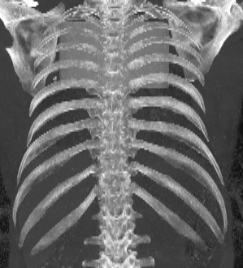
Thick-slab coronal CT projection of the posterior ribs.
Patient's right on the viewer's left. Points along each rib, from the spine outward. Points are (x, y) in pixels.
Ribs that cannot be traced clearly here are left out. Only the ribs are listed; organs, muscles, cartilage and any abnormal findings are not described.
Left 3rd rib: (144, 17)
Right 4th rib: (85, 32) (64, 31)
Left 4th rib: (143, 28) (164, 25)
Right 5th rib: (85, 47) (64, 46)
Left 5th rib: (143, 43) (164, 39)
Right 6th rib: (85, 65) (64, 63)
Left 6th rib: (143, 61) (164, 57)
Right 7th rib: (84, 83) (63, 84) (43, 96)
Left 7th rib: (143, 80) (164, 77) (184, 85)
Right 8th rib: (84, 103) (63, 107) (42, 119)
Left 8th rib: (142, 102) (163, 102) (184, 109)
Right 9th rib: (84, 123) (63, 131) (42, 143)
Left 9th rib: (142, 124) (163, 127) (184, 135)
Right 10th rib: (84, 145) (63, 157) (43, 170)
Left 10th rib: (142, 145) (163, 152) (184, 162)
Right 11th rib: (85, 173) (64, 187) (45, 205)
Left 11th rib: (143, 170) (164, 181) (186, 196)
Right 12th rib: (86, 202) (67, 223) (46, 240)
Left 12th rib: (144, 195) (166, 214) (188, 231)